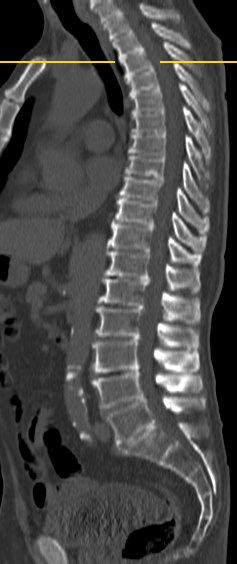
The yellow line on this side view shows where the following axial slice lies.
The slice is at T3.
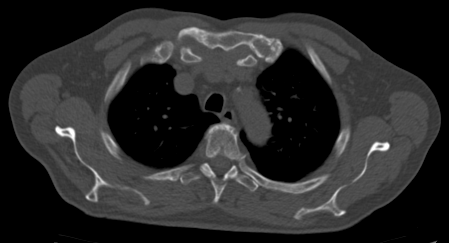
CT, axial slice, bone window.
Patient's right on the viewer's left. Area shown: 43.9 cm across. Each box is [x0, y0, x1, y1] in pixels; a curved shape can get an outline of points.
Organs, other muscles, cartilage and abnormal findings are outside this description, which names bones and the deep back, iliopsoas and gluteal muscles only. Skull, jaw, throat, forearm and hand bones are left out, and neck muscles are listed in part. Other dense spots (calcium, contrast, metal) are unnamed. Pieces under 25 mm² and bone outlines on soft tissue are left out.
Anatomy:
T3 vertebra: [206, 125, 240, 159] and [210, 180, 225, 202] and [201, 171, 209, 176]
Part of T4: outline 232,166 236,166 237,173 246,175 256,183 257,187 250,190 234,177 229,176 224,179 224,175 and [180, 172, 199, 184] and [200, 163, 214, 176]
Left 1st rib: [261, 35, 282, 62]
Left 2nd rib: [309, 49, 331, 84]
Left 3rd rib: [335, 128, 348, 156]
Left 4th rib: outline 242,156 247,167 272,181 292,185 323,175 326,177 316,187 300,193 268,188 241,170 239,161
Right 1st rib: [141, 41, 171, 64]
Right 2nd rib: [104, 68, 128, 102]
Right 3rd rib: [101, 132, 120, 159]
Right 4th rib: [146, 167, 186, 179]
Sternum: [188, 27, 252, 50]
Left clavicle: [236, 53, 256, 66]
Right clavicle: [179, 44, 201, 62]
Left scapula: outline 376,141 387,142 389,147 385,151 372,152 359,178 338,192 336,202 344,210 343,214 335,215 328,209 319,209 298,218 294,216 301,207 314,208 325,202 347,180 351,183 361,172 368,150
Right scapula: outline 57,126 75,130 80,157 104,180 112,185 113,181 135,189 148,202 145,203 134,191 104,185 98,187 95,201 86,198 94,184 94,175 76,155 73,142 57,134
Left deep back muscles: [224, 183, 257, 208]
Right deep back muscles: [177, 180, 212, 202]